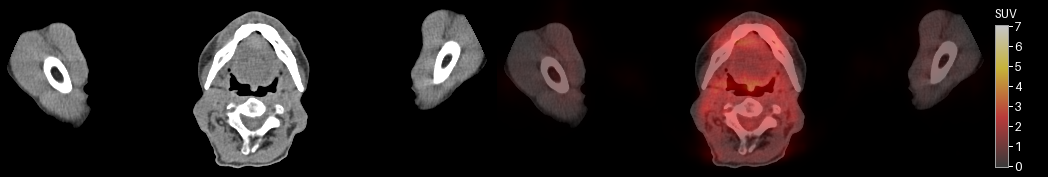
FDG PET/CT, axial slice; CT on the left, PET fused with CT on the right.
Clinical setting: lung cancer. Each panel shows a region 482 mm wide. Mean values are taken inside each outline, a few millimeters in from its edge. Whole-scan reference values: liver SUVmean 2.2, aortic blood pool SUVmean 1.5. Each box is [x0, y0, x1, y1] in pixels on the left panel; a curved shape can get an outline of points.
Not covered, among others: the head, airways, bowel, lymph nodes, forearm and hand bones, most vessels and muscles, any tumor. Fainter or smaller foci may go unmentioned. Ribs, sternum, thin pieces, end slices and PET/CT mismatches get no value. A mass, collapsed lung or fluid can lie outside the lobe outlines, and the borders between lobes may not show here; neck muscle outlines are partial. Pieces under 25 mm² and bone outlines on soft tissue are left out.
Level of the upper cervical spine.
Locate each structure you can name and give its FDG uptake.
Structures:
Left humerus: [433, 41, 459, 83]; mean SUV 0.5
Right humerus: [44, 57, 71, 93]; mean SUV 0.6
Cervical vertebra: outline 250,98 260,101 265,111 259,115 239,113 240,122 247,130 259,130 270,116 277,119 279,125 272,126 262,135 249,135 249,151 244,154 241,151 243,136 230,125 227,113 234,112 and [227, 104, 234, 108] and [276, 106, 283, 112] and [252, 144, 257, 151]; mean SUV 1.9